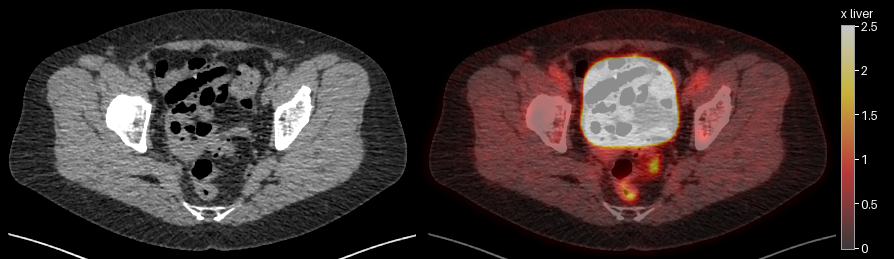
FDG PET/CT, axial slice; CT on the left, PET fused with CT on the right.
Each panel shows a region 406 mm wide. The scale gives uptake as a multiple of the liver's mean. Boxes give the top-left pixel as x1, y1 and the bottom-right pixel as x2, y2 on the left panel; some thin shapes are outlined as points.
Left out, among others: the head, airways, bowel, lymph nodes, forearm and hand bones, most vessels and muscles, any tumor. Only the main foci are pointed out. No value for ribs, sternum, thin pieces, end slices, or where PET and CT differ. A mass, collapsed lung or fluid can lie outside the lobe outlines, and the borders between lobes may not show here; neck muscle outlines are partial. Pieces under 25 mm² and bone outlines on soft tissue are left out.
Pelvis.
[{"structure": "left external iliac or femoral artery", "location": "x1=275 y1=67 x2=286 y2=81"}, {"structure": "right external iliac or femoral artery", "location": "x1=129 y1=65 x2=140 y2=75"}, {"structure": "left external iliac or femoral vein", "location": "x1=261 y1=78 x2=275 y2=104"}, {"structure": "right external iliac or femoral vein", "location": "x1=139 y1=73 x2=151 y2=89"}, {"structure": "left gluteus maximus", "location": "outline 356,139 360,145 360,157 354,169 342,180 290,201 263,217 249,218 241,214 242,208 282,176 317,172 334,161", "uptake": "about 0.3 x liver"}, {"structure": "right gluteus maximus", "location": "outline 59,141 68,144 85,161 165,190 180,205 185,218 181,221 164,220 141,207 73,180 59,167", "uptake": "about 0.3 x liver"}, {"structure": "left gluteus medius", "location": "x1=290 y1=76 x2=365 y2=166", "uptake": "about 0.4 x liver"}, {"structure": "right gluteus medius", "location": "x1=49 y1=82 x2=106 y2=160 and x1=121 y1=164 x2=134 y2=169", "uptake": "about 0.4 x liver"}, {"structure": "left gluteus minimus", "location": "outline 327,79 328,112 325,120 308,140 299,141 312,120 319,88", "uptake": "about 0.3 x liver"}, {"structure": "right gluteus minimus", "location": "outline 89,98 94,101 104,123 120,138 121,144 101,137 87,118 84,108", "uptake": "about 0.4 x liver"}, {"structure": "left iliopsoas muscle", "location": "x1=273 y1=61 x2=318 y2=104", "uptake": "about 0.5 x liver"}, {"structure": "right iliopsoas muscle", "location": "x1=99 y1=64 x2=143 y2=95", "uptake": "about 0.4 x liver"}, {"structure": "left iliac bone and acetabulum", "location": "x1=275 y1=85 x2=311 y2=149", "uptake": "about 0.5 x liver"}, {"structure": "right iliac bone and acetabulum", "location": "x1=105 y1=95 x2=151 y2=152", "uptake": "about 0.5 x liver"}, {"structure": "sacrum", "location": "x1=182 y1=202 x2=240 y2=220"}]
There is increased uptake at x1=162 y1=57 x2=257 y2=145 (peak above the display maximum of 2.5 x liver).